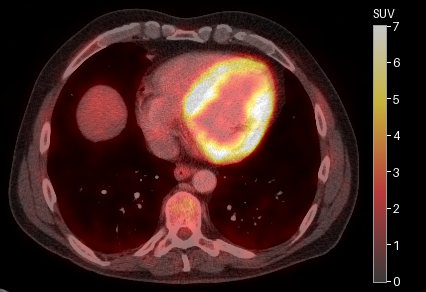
FDG PET/CT, axial slice; fused image.
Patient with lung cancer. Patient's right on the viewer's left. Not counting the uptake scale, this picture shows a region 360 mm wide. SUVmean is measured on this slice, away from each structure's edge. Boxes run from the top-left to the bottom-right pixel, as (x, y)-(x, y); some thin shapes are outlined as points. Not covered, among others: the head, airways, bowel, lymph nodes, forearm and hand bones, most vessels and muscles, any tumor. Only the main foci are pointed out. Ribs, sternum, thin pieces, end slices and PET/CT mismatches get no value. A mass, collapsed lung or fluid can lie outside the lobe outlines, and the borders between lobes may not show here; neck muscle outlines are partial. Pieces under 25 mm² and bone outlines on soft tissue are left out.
Level of the lung bases and upper abdomen.
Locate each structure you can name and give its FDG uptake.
[{"structure": "liver", "location": "(76, 85)-(126, 141)", "uptake": "mean SUV 2.0"}, {"structure": "lower lobe of the left lung", "location": "(209, 148)-(319, 249)", "uptake": "mean SUV 0.7"}, {"structure": "lower lobe of the right lung", "location": "(47, 120)-(175, 253)", "uptake": "mean SUV 0.6"}, {"structure": "middle lobe of the right lung", "location": "outline (116, 43) (132, 43) (142, 49) (146, 60) (135, 88) (134, 119) (130, 119) (129, 106) (120, 90) (108, 82) (95, 82) (75, 102) (75, 130) (50, 149) (53, 111) (62, 88) (78, 66) (101, 49)", "uptake": "mean SUV 0.6"}, {"structure": "upper lobe of the left lung", "location": "(249, 70)-(319, 158)", "uptake": "mean SUV 0.4"}, {"structure": "heart muscle", "location": "outline (243, 59) (263, 63) (271, 71) (275, 82) (274, 109) (265, 132) (251, 149) (234, 156) (212, 155) (204, 145) (229, 145) (250, 132) (266, 101) (266, 76) (254, 67) (243, 67) (224, 76) (214, 96) (195, 117) (195, 136) (187, 125) (187, 106) (213, 71)", "uptake": "mean SUV 6.6"}, {"structure": "right atrium", "location": "(133, 90)-(180, 155)", "uptake": "mean SUV 1.7"}, {"structure": "left ventricle", "location": "(196, 68)-(266, 145)", "uptake": "mean SUV 2.8"}, {"structure": "right ventricle", "location": "(153, 51)-(243, 115)", "uptake": "mean SUV 2.1"}, {"structure": "aorta", "location": "(192, 170)-(215, 192)", "uptake": "mean SUV 1.6"}, {"structure": "IVC", "location": "(150, 140)-(178, 158)"}, {"structure": "left paraspinal muscles", "location": "(190, 250)-(235, 270)", "uptake": "mean SUV 0.7"}, {"structure": "right paraspinal muscles", "location": "(141, 251)-(180, 272)", "uptake": "mean SUV 0.8"}, {"structure": "sternum", "location": "(167, 29)-(204, 41)"}, {"structure": "vertebrae (parts of two levels)", "location": "(155, 191)-(218, 256) and (183, 256)-(189, 270)", "uptake": "mean SUV 2.6"}, {"structure": "right ribs", "location": "outline (102, 33) (112, 37) (113, 42) (96, 50) (66, 75) (70, 63) and (39, 122)-(49, 150) and (42, 179)-(54, 209) and (135, 232)-(160, 255) and outline (67, 234) (77, 239) (82, 245) (85, 245) (96, 259) (108, 262) (108, 264) (93, 261) (79, 253) (70, 244)"}, {"structure": "left ribs", "location": "outline (256, 36) (261, 36) (275, 45) (291, 63) (292, 69) (254, 43) (252, 38) and (315, 103)-(325, 135) and (318, 156)-(328, 179) and (293, 203)-(315, 241) and (216, 239)-(254, 258)"}]